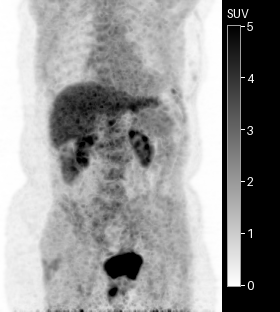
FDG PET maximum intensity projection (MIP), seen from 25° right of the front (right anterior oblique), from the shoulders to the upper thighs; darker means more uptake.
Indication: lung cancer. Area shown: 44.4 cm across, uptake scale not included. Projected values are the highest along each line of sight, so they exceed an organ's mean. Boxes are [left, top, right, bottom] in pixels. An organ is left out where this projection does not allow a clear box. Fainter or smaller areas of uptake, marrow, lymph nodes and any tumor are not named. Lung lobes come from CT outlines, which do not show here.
Liver, [47, 81, 144, 153], around SUV 3.7 as projected. Left kidney, [123, 122, 156, 170], peak above the display maximum of SUV 5. The right kidney is at [69, 133, 103, 173], peak above the display maximum of SUV 5. Bladder, [101, 251, 144, 281], peak above the display maximum of SUV 5.
Further areas of uptake project over the abdomen or pelvis at [108, 287, 117, 296]; peak above the display maximum of SUV 5.